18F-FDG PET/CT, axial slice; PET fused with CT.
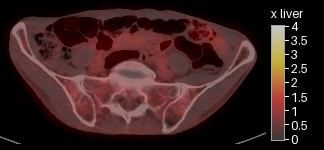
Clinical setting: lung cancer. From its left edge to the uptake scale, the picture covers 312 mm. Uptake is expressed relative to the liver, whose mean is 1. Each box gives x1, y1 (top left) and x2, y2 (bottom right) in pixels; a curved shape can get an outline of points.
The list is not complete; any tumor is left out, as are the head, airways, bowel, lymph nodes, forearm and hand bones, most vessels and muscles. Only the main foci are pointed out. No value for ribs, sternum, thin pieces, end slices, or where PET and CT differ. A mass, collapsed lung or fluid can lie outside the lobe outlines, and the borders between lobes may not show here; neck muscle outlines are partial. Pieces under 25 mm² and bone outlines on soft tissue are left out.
The slice passes through the pelvis.
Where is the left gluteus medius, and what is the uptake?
Outline 244,65 248,66 247,71 203,114 197,117 190,115 196,103 209,90; mean uptake 0.3 times the liver's.
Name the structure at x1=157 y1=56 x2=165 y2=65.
Left iliac artery.
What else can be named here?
Sacrum: x1=81 y1=73 x2=180 y2=123; mean uptake 0.7 times the liver's
Left psoas: x1=166 y1=52 x2=189 y2=74; mean uptake 0.3 times the liver's
Left gluteus maximus: x1=185 y1=119 x2=199 y2=127
Right deep back muscles: x1=98 y1=113 x2=122 y2=131; mean uptake 0.4 times the liver's
Left iliacus: outline 227,62 229,63 228,67 220,75 210,80 191,83 183,78 200,72 214,73
Vertebra: x1=115 y1=62 x2=153 y2=75
Left iliac vein: x1=157 y1=66 x2=172 y2=79
Right iliopsoas: x1=35 y1=45 x2=95 y2=74; mean uptake 0.4 times the liver's
Right gluteus medius: outline 13,47 64,93 67,104 62,105 52,100 24,72 13,58; mean uptake 0.4 times the liver's
Right ilium: outline 21,22 25,27 29,47 42,64 64,77 81,76 80,86 94,106 95,121 92,126 78,118 61,85 23,53 12,33 13,28; mean uptake 0.7 times the liver's
Left ilium: outline 243,41 247,41 252,47 253,58 207,88 195,99 178,125 169,132 163,132 164,110 179,96 181,85 200,86 220,77 233,62; mean uptake 0.6 times the liver's
Right iliac vein: x1=91 y1=61 x2=101 y2=71
Right gluteus maximus: x1=51 y1=105 x2=74 y2=124
Left deep back muscles: x1=132 y1=116 x2=158 y2=132; mean uptake 0.5 times the liver's
Right iliac artery: x1=95 y1=53 x2=103 y2=60